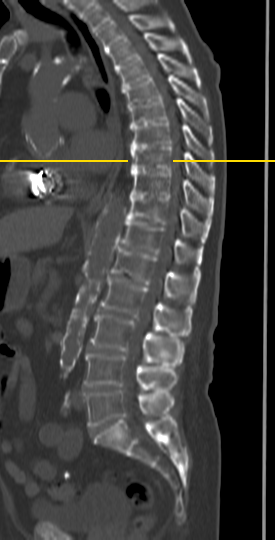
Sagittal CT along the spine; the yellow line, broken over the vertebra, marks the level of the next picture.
The line crosses the T9 vertebral body.
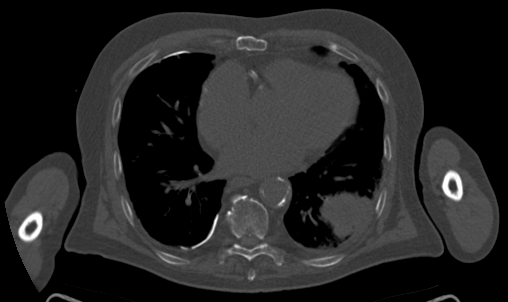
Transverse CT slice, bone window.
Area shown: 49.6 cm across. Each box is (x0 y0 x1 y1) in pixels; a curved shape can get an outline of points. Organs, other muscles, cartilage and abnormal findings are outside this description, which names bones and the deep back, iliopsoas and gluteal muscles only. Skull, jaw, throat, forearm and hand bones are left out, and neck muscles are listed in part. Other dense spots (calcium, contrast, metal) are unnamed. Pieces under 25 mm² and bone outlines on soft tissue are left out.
Labeled structures:
- Part of T8: (248 270 254 279)
- T9 vertebra: (228 196 268 239) and (218 243 282 264)
- Left 5th rib: (332 45 357 61)
- Left 6th rib: (377 80 387 102)
- Left 7th rib: (385 136 390 161)
- Left 8th rib: (375 191 385 218)
- Left 9th rib: (301 256 340 266)
- Right 5th rib: (129 53 154 75)
- Right 6th rib: (112 99 120 125)
- Right 7th rib: (114 153 120 179)
- Right 8th rib: (121 197 133 225)
- Right 9th rib: (157 251 188 264)
- Sternum: (233 36 267 50)
- Left humerus: (442 169 462 201)
- Right humerus: (18 210 42 243)
- Left deep back muscles: (257 257 299 276)
- Right deep back muscles: (200 257 245 276)